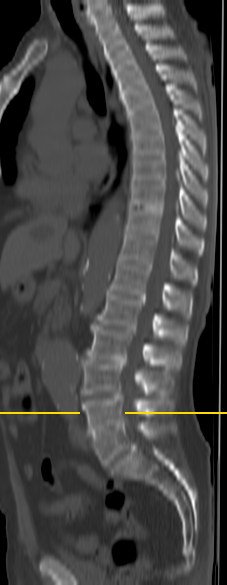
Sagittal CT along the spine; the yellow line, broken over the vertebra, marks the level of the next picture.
The line runs through the body of L4.
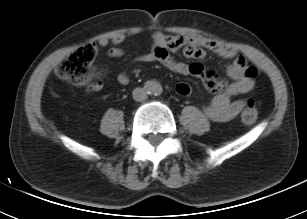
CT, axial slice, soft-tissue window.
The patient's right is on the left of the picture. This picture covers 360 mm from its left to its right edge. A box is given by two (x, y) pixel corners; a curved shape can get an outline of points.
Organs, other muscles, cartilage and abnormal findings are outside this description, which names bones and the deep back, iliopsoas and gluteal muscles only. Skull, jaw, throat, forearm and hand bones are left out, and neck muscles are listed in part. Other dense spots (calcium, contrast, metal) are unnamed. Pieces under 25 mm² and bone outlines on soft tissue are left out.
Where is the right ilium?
At (60, 136)-(95, 156).
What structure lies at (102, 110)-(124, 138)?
Right psoas.
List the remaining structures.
Left deep back muscles: (161, 156)-(201, 186)
Left ilium: outline (262, 123) (265, 123) (264, 127) (250, 144) (219, 163) (212, 164) (209, 161) (211, 151) (238, 140)
Left psoas: (180, 107)-(207, 133)
L4 vertebra: (132, 103)-(176, 169)
Right deep back muscles: (100, 154)-(149, 188)